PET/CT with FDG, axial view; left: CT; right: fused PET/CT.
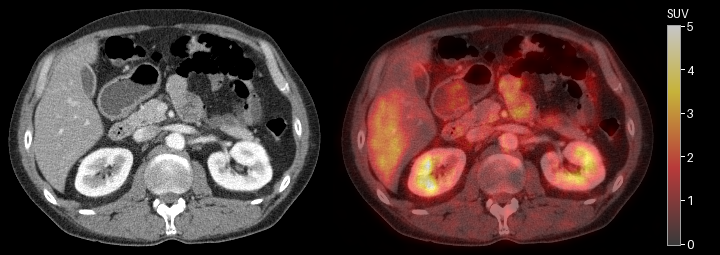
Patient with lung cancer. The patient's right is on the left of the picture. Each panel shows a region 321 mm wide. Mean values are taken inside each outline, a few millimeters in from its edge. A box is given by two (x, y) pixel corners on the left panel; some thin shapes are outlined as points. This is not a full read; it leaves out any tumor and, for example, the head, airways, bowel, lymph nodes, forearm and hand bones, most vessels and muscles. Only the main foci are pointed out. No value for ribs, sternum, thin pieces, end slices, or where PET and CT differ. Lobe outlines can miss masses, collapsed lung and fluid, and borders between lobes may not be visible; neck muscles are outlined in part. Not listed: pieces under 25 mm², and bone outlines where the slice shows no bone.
Abdominal level.
| Structure | Location | Uptake |
|---|---|---|
| gallbladder | (81, 67)-(96, 96) | SUVmean 1.0 |
| left kidney | (207, 141)-(271, 189) | SUVmean 2.4 |
| right kidney | (75, 147)-(133, 196) | SUVmean 2.7 |
| liver | (33, 41)-(103, 191) | SUVmean 1.7 |
| pancreas | (130, 100)-(165, 123) and (237, 129)-(251, 139) | SUVmean 1.3 |
| stomach | (109, 63)-(160, 106) | SUVmean 1.2 |
| aorta | (166, 132)-(183, 149) | SUVmean 1.7 |
| inferior vena cava | (134, 126)-(157, 140) | SUVmean 1.6 |
| left deep back muscles | (177, 204)-(254, 237) | SUVmean 0.8 |
| right deep back muscles | (84, 207)-(163, 237) | SUVmean 0.8 |
| left psoas | (194, 163)-(209, 194) | SUVmean 0.8 |
| right psoas | (130, 169)-(143, 197) | - |
| vertebrae (parts of two levels) | (152, 154)-(188, 169) and (178, 198)-(185, 206) and (154, 200)-(159, 206) and (157, 204)-(182, 233) | SUVmean 1.1 |
| right ribs | (24, 130)-(31, 146) and (44, 189)-(56, 203) and (78, 209)-(93, 213) | - |
| left ribs | (295, 120)-(300, 134) and (280, 175)-(290, 189) and (252, 200)-(262, 203) | - |
Increased uptake in or close to the right kidney lies at (87, 178)-(101, 189) and (91, 160)-(97, 171); highest among them: peak above SUV 5, the top of the scale.